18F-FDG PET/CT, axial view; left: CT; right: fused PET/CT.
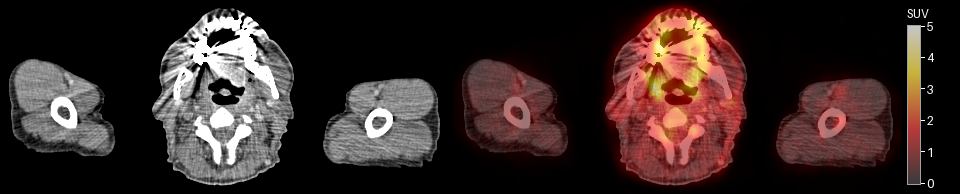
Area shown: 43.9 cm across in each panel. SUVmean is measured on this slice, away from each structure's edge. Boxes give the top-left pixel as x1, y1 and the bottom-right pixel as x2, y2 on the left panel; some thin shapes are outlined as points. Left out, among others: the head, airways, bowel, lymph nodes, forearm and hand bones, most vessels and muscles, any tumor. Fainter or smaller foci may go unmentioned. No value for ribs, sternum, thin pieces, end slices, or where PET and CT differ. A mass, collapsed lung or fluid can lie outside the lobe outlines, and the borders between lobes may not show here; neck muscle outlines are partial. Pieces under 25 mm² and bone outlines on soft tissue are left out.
Level of the upper cervical spine.
Structures:
Left humerus: x1=365 y1=108 x2=392 y2=137; mean SUV 1.1
Right humerus: x1=51 y1=97 x2=76 y2=128; mean SUV 0.8
Cervical vertebra: x1=211 y1=109 x2=233 y2=126 and x1=243 y1=115 x2=250 y2=121 and outline 198,116 200,116 200,125 207,127 214,140 219,142 219,161 215,161 214,149 211,144 197,134 197,130 200,129 195,125 and outline 240,126 248,127 250,132 237,141 234,147 233,161 228,163 229,150 226,148 226,144 234,137
A focus of increased uptake lies at the level of the upper neck, over 4 cm in front of the spine, at x1=203 y1=42 x2=211 y2=55; SUV up to 4.4 here. Focal uptake at the level of the upper neck, right of the midline, in front of the spine, at x1=197 y1=81 x2=207 y2=95: SUV up to 4.4 here.